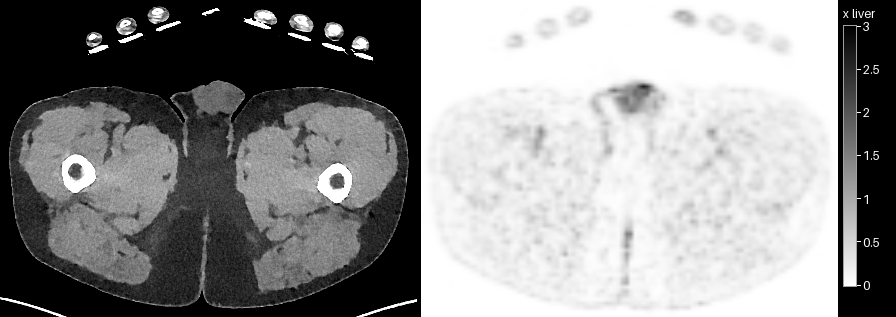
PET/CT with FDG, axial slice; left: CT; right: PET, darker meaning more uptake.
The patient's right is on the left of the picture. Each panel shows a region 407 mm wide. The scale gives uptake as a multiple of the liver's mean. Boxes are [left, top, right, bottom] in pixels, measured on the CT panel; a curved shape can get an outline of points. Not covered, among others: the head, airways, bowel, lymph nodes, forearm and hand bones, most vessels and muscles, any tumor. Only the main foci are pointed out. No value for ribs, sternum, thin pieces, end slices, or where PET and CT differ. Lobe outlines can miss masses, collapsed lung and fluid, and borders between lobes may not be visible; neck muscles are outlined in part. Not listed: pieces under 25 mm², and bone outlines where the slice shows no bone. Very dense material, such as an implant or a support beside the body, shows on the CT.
Upper thighs.
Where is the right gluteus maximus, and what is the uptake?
At [54, 207, 147, 280]; mean uptake 0.2 times the liver's.
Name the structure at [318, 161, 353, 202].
Left femur, mean uptake 0.3 times the liver's.
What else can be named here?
Left gluteus maximus: [260, 213, 355, 286]; mean uptake 0.2 times the liver's
Right femur: [62, 152, 95, 191]; mean uptake 0.3 times the liver's